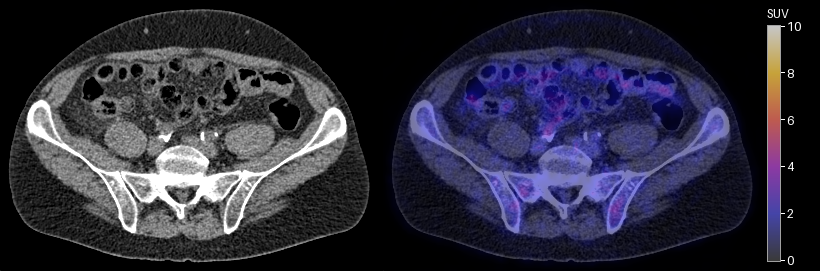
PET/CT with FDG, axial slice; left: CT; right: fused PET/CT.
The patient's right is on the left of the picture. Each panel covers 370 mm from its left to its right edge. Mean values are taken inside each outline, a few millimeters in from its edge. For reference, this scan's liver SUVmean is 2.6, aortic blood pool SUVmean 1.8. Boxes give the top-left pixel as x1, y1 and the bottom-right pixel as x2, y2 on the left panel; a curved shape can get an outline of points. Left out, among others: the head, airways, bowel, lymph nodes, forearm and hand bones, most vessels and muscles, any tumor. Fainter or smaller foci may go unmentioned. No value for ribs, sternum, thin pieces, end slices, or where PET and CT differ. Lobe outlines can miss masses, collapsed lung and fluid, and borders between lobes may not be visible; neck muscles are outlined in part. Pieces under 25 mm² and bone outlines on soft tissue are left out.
Pelvis.
The left iliac artery is at x1=200 y1=131 x2=219 y2=140. Right iliac artery at x1=158 y1=124 x2=173 y2=140. Left iliac vein x1=183 y1=135 x2=217 y2=157: SUVmean 1.8, below the liver. The right iliac vein is at x1=148 y1=138 x2=162 y2=156. Left deep back muscles, x1=188 y1=206 x2=219 y2=237, SUVmean 0.9. Right deep back muscles, x1=140 y1=206 x2=176 y2=236, SUVmean 0.8. Left gluteus maximus: x1=251 y1=201 x2=285 y2=220. Right gluteus maximus at x1=81 y1=203 x2=113 y2=222. Left gluteus medius outline 335,140 341,140 341,151 325,170 272,200 267,207 251,210 252,198 271,175: SUVmean 0.9. Right gluteus medius, outline 32,138 45,141 82,166 107,189 114,207 111,210 101,207 58,179 35,153, SUVmean 0.9. The left iliopsoas is at x1=225 y1=117 x2=319 y2=168, SUVmean 0.9. Right iliopsoas x1=57 y1=121 x2=145 y2=168: SUVmean 1.0. Left ilium outline 331,106 344,115 344,134 321,147 292,157 266,174 254,186 237,227 226,233 223,225 226,203 240,183 243,171 265,171 301,149 317,133 323,115: SUVmean 2.0. Right ilium outline 41,98 50,106 57,133 69,146 98,168 119,172 136,203 136,230 133,233 121,224 117,203 96,171 76,154 29,131 29,109: SUVmean 1.9. The sacrum is at x1=121 y1=168 x2=242 y2=219, SUVmean 2.0. Vertebra at x1=158 y1=144 x2=208 y2=165.